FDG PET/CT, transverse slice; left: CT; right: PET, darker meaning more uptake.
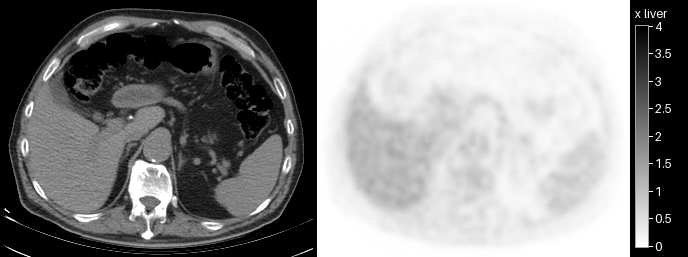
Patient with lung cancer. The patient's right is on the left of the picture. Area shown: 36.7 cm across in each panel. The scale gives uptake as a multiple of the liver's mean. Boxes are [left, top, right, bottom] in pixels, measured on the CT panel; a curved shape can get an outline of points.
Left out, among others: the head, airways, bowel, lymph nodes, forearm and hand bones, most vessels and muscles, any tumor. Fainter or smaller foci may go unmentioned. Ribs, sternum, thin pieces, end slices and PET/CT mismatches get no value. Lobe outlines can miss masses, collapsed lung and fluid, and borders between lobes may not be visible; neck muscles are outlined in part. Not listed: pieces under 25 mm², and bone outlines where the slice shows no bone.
The slice passes through the abdomen.
The left adrenal gland is at [178, 152, 184, 169]. Right adrenal gland at [125, 143, 136, 155]. Gallbladder at [49, 79, 75, 110]. The liver is at [28, 85, 162, 211], mean uptake on this slice 1.0 times the whole liver's mean. Pancreas at [167, 98, 184, 109]. The spleen is at [215, 135, 282, 215], mean uptake 0.7 times the liver's. Stomach [172, 39, 216, 74] and [122, 84, 164, 106]: mean uptake 0.2 times the liver's. Aorta [143, 133, 171, 161]: mean uptake 0.7 times the liver's. Inferior vena cava: [124, 125, 143, 141]. Portal and splenic vein: [107, 117, 123, 129] and [221, 158, 229, 173]. The left deep back muscles are at [154, 217, 201, 235], mean uptake 0.4 times the liver's. The right deep back muscles are at [95, 211, 142, 233], mean uptake 0.4 times the liver's. Vertebrae (parts of two levels) [129, 163, 171, 222] and [135, 209, 160, 223] and [142, 227, 152, 238]: mean uptake 0.8 times the liver's. Right ribs: [43, 61, 57, 80] and [25, 102, 32, 116] and [21, 139, 27, 154] and [33, 181, 45, 198] and [73, 215, 98, 221]. The left ribs are at [275, 78, 285, 98] and [287, 120, 292, 133] and [283, 158, 290, 172] and [172, 197, 175, 204] and [252, 199, 270, 214] and [202, 222, 221, 229].